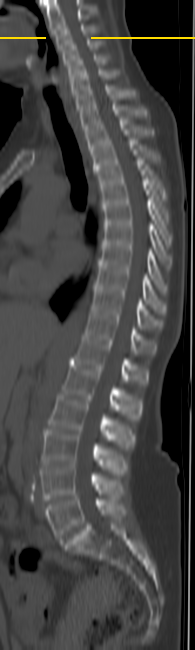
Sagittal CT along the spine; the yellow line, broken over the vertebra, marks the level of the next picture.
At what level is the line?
The slice is at C3.
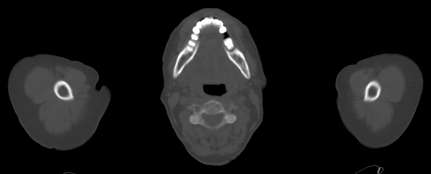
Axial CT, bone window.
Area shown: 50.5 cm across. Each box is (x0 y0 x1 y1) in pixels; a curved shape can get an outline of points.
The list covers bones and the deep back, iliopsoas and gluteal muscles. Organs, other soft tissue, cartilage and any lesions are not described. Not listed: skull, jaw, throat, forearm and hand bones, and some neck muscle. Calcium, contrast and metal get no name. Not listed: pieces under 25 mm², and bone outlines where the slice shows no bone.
Structures:
C3 vertebra: outline 210,100 222,105 232,102 237,107 231,108 227,113 203,112 200,117 211,128 192,123 189,119 193,111 188,107 194,103 202,105 and (216 115 235 128)
Left humerus: (364 80 381 101)
Right humerus: (53 80 73 101)